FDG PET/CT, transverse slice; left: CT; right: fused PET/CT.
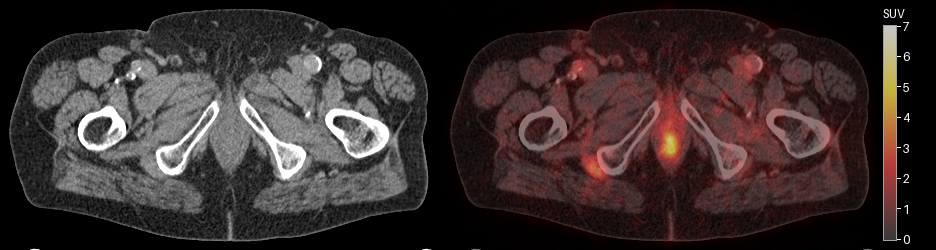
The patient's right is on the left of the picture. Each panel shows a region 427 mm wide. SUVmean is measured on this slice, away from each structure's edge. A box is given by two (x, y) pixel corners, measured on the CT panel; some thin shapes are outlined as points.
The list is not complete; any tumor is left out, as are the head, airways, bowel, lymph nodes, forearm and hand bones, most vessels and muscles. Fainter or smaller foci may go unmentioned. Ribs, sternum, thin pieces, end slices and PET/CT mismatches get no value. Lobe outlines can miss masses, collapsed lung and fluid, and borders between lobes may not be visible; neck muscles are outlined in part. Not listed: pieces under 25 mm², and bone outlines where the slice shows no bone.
The slice passes through the pelvis.
Left femoral artery: (306, 56)-(321, 70). Left gluteus maximus (257, 159)-(402, 212): SUVmean about 0.5. Right gluteus maximus (58, 158)-(200, 211): SUVmean about 0.6. Left iliopsoas, (325, 78)-(344, 103), SUVmean about 0.6. Right iliopsoas, (111, 90)-(125, 110), SUVmean about 0.8. The left inferior pubic (ischiopubic) ramus and ischium are at outline (240, 96) (253, 107) (274, 138) (305, 151) (304, 161) (290, 177) (278, 175) (272, 151) (241, 114), SUVmean about 0.8. Right inferior pubic (ischiopubic) ramus and ischium outline (214, 101) (217, 102) (216, 117) (191, 148) (184, 169) (173, 175) (163, 172) (157, 163) (158, 148) (177, 144): SUVmean about 0.7. The left femur is at (325, 108)-(388, 157), SUVmean about 0.6. Right femur (78, 106)-(125, 150): SUVmean about 0.5.
There is increased uptake outside the named organs at (223, 134)-(234, 154) (peak SUV 6.1 in this picture).